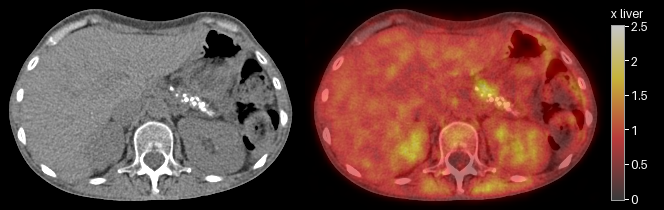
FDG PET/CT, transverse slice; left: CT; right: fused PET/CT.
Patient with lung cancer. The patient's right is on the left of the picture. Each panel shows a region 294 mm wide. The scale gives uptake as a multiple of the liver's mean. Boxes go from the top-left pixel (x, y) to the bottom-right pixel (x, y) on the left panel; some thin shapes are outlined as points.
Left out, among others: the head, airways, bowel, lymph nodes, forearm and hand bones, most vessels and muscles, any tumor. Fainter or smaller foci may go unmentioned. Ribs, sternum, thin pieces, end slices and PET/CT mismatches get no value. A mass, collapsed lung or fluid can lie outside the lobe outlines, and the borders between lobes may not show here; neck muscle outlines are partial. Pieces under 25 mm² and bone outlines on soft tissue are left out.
The slice passes through the abdomen.
Left adrenal gland: (174, 107) to (186, 114). Left kidney, (180, 119) to (243, 169), mean uptake 1.3 times the liver's. Right kidney (89, 126) to (122, 163): mean uptake 1.6 times the liver's. The liver is at (23, 27) to (206, 177), here 1.0 times the whole liver's mean. Spleen at (255, 143) to (266, 155). The stomach is at (181, 30) to (240, 98), mean uptake 0.8 times the liver's; within 1 cm of its outline or inside it: peak uptake 2.0 times the liver's mean. The aorta is at (146, 98) to (166, 117), mean uptake 0.9 times the liver's. Inferior vena cava, (112, 99) to (140, 123), mean uptake 0.9 times the liver's. The left deep back muscles are at (160, 173) to (206, 199), mean uptake 1.4 times the liver's. The right deep back muscles are at (98, 178) to (149, 197), mean uptake 1.2 times the liver's. Vertebra outline (149, 121) (165, 124) (171, 130) (171, 157) (175, 163) (189, 169) (177, 174) (161, 172) (157, 176) (157, 191) (152, 191) (152, 178) (148, 172) (130, 174) (118, 171) (135, 162) (135, 132): mean uptake 1.1 times the liver's. The right ribs are at (29, 56) to (37, 68) and (18, 89) to (22, 100) and (18, 127) to (25, 142) and (41, 164) to (54, 175) and (90, 178) to (103, 183). Left ribs at (255, 52) to (265, 63) and (274, 78) to (279, 88) and (281, 110) to (286, 125) and (255, 155) to (266, 166) and (207, 176) to (220, 180).